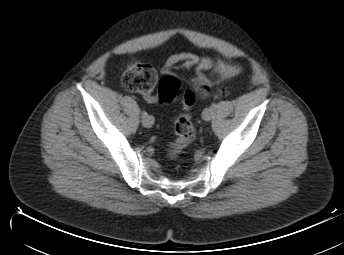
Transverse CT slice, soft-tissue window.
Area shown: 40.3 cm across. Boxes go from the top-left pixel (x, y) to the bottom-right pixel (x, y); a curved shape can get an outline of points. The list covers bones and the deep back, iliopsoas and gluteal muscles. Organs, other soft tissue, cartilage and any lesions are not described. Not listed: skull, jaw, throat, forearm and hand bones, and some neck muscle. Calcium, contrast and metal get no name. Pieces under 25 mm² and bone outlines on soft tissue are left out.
The slice passes through the pelvis.
On this slice:
- Left ilium: outline (265, 101) (265, 109) (253, 140) (224, 171) (217, 186) (211, 187) (209, 170) (222, 142) (243, 123) (252, 110)
- Right ilium: outline (77, 84) (97, 103) (135, 154) (139, 168) (136, 182) (132, 185) (125, 180) (110, 150) (94, 131)
- Sacrum: (138, 158) to (209, 203)
- Right deep back muscles: (149, 195) to (161, 202)
- Left gluteus maximus: (202, 169) to (297, 216)
- Right gluteus maximus: (45, 154) to (140, 213)
- Left gluteus medius: (233, 106) to (304, 176)
- Right gluteus medius: outline (61, 97) (67, 100) (72, 130) (85, 145) (111, 164) (112, 169) (103, 169) (48, 151) (43, 139) (44, 122) (54, 102)
- Left gluteus minimus: outline (274, 103) (281, 104) (283, 108) (271, 138) (257, 152) (245, 156) (244, 152) (260, 132) (267, 109)
- Right gluteus minimus: outline (73, 91) (78, 95) (85, 116) (106, 147) (107, 153) (94, 148) (77, 129) (69, 100) (69, 94)
- Left iliopsoas: (211, 88) to (265, 136)
- Right iliopsoas: (86, 83) to (138, 134)